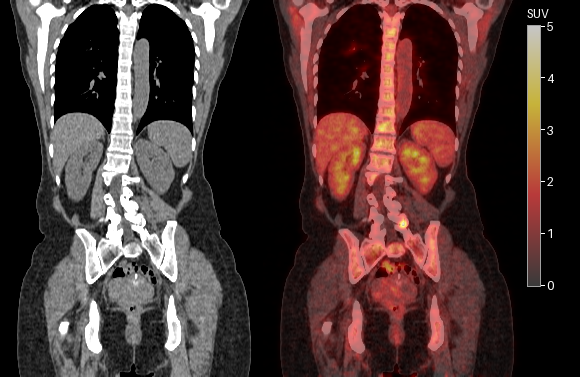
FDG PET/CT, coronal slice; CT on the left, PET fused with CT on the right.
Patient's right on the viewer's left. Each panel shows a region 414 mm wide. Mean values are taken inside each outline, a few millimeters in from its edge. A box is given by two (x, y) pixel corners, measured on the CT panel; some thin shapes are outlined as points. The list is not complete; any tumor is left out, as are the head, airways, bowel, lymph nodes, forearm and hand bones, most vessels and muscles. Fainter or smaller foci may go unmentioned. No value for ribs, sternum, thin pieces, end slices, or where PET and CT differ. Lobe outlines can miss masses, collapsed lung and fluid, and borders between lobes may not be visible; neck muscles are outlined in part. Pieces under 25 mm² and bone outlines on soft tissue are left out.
The plane lies in the back part of the trunk.
Structures:
- Right adrenal gland: (101, 135)-(104, 140)
- Left kidney: (137, 139)-(173, 192); SUVmean 2.3
- Right kidney: (65, 141)-(101, 200); SUVmean 2.3
- Liver: (54, 113)-(103, 172); SUVmean 2.0
- Left lower lobe: (137, 47)-(193, 132); SUVmean 0.5
- Right lower lobe: (54, 47)-(117, 130); SUVmean 0.5
- Right middle lobe: (55, 58)-(65, 67)
- Left upper lobe: (137, 4)-(193, 68); SUVmean 0.4
- Right upper lobe: (57, 6)-(117, 59); SUVmean 0.5
- Spleen: (147, 120)-(190, 166); SUVmean 1.9
- Aorta: (132, 39)-(148, 117); SUVmean 1.3
- Left deep back muscles: (135, 189)-(155, 222)
- Left gluteus maximus: (187, 249)-(219, 376); SUVmean 0.5
- Right gluteus maximus: (45, 257)-(72, 327) and (52, 334)-(75, 376); SUVmean 0.5
- Left gluteus medius: (175, 227)-(189, 286); SUVmean 0.7
- Right gluteus medius: (71, 234)-(85, 288); SUVmean 0.8
- Left psoas: (132, 163)-(136, 172)
- Right psoas: (91, 163)-(103, 217); SUVmean 0.8
- Left ilium: (160, 221)-(176, 280); SUVmean 1.9
- Left hip bone: (165, 296)-(179, 350); SUVmean 1.7
- Right ilium: (76, 229)-(101, 282); SUVmean 1.8
- Right hip bone: (85, 302)-(101, 352); SUVmean 1.4
- Sacrum: (97, 238)-(141, 271) and (140, 233)-(164, 267); SUVmean 1.8
- Right clavicle: (62, 0)-(68, 3)
- Right femur: (59, 321)-(67, 335)
- Left humerus: (212, 0)-(229, 8); SUVmean 0.5
- Right humerus: (29, 0)-(40, 7)
- Left scapula: (191, 2)-(219, 52); SUVmean 1.1
- Right scapula: outline (41, 4) (51, 4) (56, 9) (64, 9) (60, 16) (52, 16) (48, 24) (42, 66) (43, 89) (38, 76) (37, 59) (38, 28) (41, 21) (36, 9); SUVmean 1.4
- Vertebrae (parts of 16 levels): (108, 0)-(125, 7) and (132, 0)-(150, 7) and (119, 11)-(136, 25) and (119, 26)-(134, 38) and (118, 39)-(132, 50) and (118, 51)-(131, 63) and (118, 64)-(129, 76) and (116, 77)-(129, 87) and (116, 90)-(131, 102) and (114, 103)-(131, 117) and (111, 118)-(131, 132) and (107, 135)-(131, 153) and (104, 154)-(129, 172) and (102, 173)-(113, 185) and (122, 174)-(138, 185) and (120, 186)-(134, 213) and (104, 193)-(114, 205) and (135, 203)-(137, 209) and outline (108, 206) (109, 206) (110, 208) (110, 211) (111, 212) (113, 212) (115, 216) (116, 214) (119, 216) (119, 220) (117, 224) (115, 225) (115, 230) (114, 230) (111, 224) (112, 221) (110, 218) (107, 218) (106, 220) (104, 220) (104, 219) (102, 218) (101, 220) (99, 220) (99, 219) (101, 218) (103, 218) (104, 219) (106, 217) (106, 212) (107, 211) (107, 208) and (124, 214)-(142, 222) and (132, 219)-(145, 233) and (106, 225)-(111, 235) and (113, 229)-(122, 237); SUVmean 2.4
- Right ribs: (99, 0)-(107, 3) and (73, 8)-(84, 18) and (116, 11)-(118, 16) and (61, 24)-(66, 33) and (54, 39)-(58, 48) and (50, 54)-(54, 63) and (50, 66)-(54, 74) and (51, 77)-(54, 87) and (51, 94)-(54, 104) and (51, 114)-(53, 127) and (49, 144)-(52, 155) and (55, 176)-(58, 183)
- Left ribs: outline (150, 0) (162, 0) (163, 2) (168, 2) (169, 4) (172, 4) (178, 12) (166, 7) (165, 5) (161, 5) (160, 3) (150, 3) and (137, 11)-(140, 18) and (185, 19)-(190, 27) and (191, 32)-(195, 40) and (194, 47)-(198, 55) and (196, 60)-(198, 68) and (194, 71)-(196, 83) and (193, 86)-(195, 95) and (191, 107)-(193, 119) and (191, 137)-(195, 149) and (182, 174)-(187, 181)